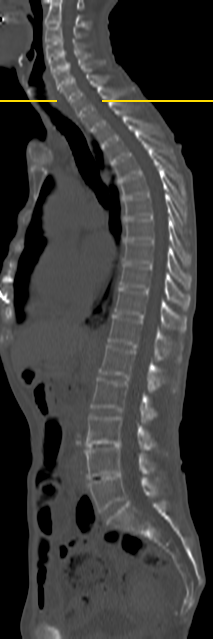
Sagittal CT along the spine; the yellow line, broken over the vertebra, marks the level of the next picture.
Level: T1.
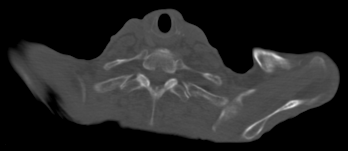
Transverse CT slice, bone window.
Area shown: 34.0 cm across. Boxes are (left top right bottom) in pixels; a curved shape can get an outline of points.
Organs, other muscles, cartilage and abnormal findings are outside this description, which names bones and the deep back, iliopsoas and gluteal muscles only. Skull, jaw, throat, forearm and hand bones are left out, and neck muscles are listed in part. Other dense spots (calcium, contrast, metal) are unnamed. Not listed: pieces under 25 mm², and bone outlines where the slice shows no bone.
Anatomy:
Part of C7: (158 48 172 55)
T1 vertebra: (142 53 175 73) and (144 80 170 99)
Part of T2: (122 74 147 92) and (167 79 187 101)
Left 1st rib: (202 73 221 84)
Left 2nd rib: outline 183,82 203,88 216,96 224,97 226,103 211,103 203,96 196,95
Right 1st rib: (104 59 127 69)
Right 2nd rib: (94 75 131 92)
Left clavicle: (253 48 293 72)
Left scapula: outline 315,58 323,60 327,71 322,94 313,101 276,112 258,132 244,137 242,132 249,124 286,101 314,95 315,85 302,68 and outline 247,88 259,90 257,94 251,94 241,100 243,108 248,110 240,115 230,115 233,123 223,123 225,117 220,117 222,110 231,104 232,98
Left deep back muscles: (159 96 186 123)
Right deep back muscles: (122 91 149 118)